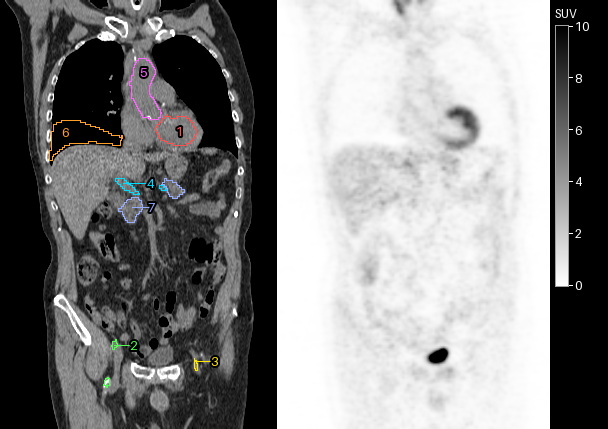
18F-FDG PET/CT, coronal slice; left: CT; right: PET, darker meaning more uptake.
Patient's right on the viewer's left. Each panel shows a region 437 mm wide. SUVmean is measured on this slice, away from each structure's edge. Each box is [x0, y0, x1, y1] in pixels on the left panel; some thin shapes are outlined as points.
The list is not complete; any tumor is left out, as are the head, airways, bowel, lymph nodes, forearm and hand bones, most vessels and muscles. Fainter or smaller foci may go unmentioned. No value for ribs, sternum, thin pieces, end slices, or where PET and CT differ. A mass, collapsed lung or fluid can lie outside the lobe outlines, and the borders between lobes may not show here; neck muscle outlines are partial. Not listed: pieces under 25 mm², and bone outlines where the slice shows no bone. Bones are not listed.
The plane lies in the middle of the trunk.
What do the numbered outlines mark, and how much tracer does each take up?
1: left ventricle, mean SUV 2.6, above the liver
2: right iliac or femoral artery
3: left external iliac or femoral vein
4: portal or splenic vein
5: aorta, mean SUV 1.0, below the liver
6: lower lobe of the right lung, mean SUV 0.2, well below the liver
7: pancreas, mean SUV 1.3, below the liver
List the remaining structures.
Bladder: [148, 345, 172, 366]; peak above the display maximum of SUV 10
Liver: [51, 144, 170, 239]; mean SUV 1.8
Lower lobe of the left lung: [199, 107, 237, 154]; mean SUV 0.2, well below the liver
Middle lobe of the right lung: [51, 94, 121, 136]; mean SUV 0.3, well below the liver
Upper lobe of the left lung: [153, 36, 229, 123]; mean SUV 0.3, well below the liver
Upper lobe of the right lung: [54, 39, 122, 96]; mean SUV 0.3, well below the liver
Stomach with its contents: [164, 154, 187, 181]; mean SUV 2.1, above the liver
Heart muscle: outline 173,109 186,109 193,112 203,127 202,140 189,151 172,151 161,147 155,140 155,133 161,141 173,146 186,146 194,140 197,134 194,122 186,115 171,117 168,112; mean SUV 4.7, well above the liver
Right atrium: [120, 105, 152, 143]; mean SUV 1.2, below the liver
Left external iliac or femoral artery: [200, 352, 205, 362]
Right external iliac or femoral vein: [112, 345, 122, 385]; mean SUV 0.9, below the liver
IVC: [122, 137, 141, 153]; mean SUV 1.1, below the liver
Pulmonary artery: [151, 79, 174, 104]; mean SUV 1.2, below the liver
Right gluteus minimus: [61, 311, 74, 344]; mean SUV 1.0
Left iliopsoas muscle: [220, 328, 224, 334]
Right iliopsoas muscle: [78, 313, 111, 379]; mean SUV 0.9
A focus of increased uptake lies in the lower neck, near the midline, at [115, 0, 134, 16]; SUV up to 6.4 here. Focal uptake in the lower neck, left of the midline, at [140, 0, 147, 3]: SUV up to 3.8 here.